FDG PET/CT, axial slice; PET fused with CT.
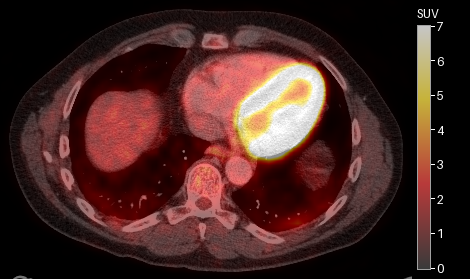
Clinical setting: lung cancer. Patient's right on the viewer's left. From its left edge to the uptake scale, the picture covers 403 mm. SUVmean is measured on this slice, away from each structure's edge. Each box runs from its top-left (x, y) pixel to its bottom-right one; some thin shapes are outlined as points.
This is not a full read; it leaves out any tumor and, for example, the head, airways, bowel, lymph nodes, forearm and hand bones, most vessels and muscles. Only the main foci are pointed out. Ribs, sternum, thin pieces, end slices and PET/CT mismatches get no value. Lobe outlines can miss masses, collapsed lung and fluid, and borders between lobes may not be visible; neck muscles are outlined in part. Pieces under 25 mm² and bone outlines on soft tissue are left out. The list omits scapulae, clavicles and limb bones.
Lower chest and upper abdomen.
Structures:
- Liver: (86, 93) to (156, 169); SUVmean 2.1
- Left lower lobe: (232, 122) to (351, 232); SUVmean 1.0
- Right lower lobe: (69, 105) to (208, 220); SUVmean 1.1
- Right middle lobe: (74, 45) to (185, 107); SUVmean 0.6
- Left upper lobe: (318, 64) to (350, 124)
- Myocardium: outline (298, 64) (310, 65) (322, 76) (325, 84) (322, 112) (299, 143) (280, 152) (261, 152) (252, 142) (271, 144) (282, 141) (308, 118) (317, 101) (317, 81) (305, 70) (294, 73) (265, 101) (245, 114) (242, 126) (238, 121) (238, 105) (269, 77); above SUV 7, the top of the scale
- Left atrium: (243, 131) to (251, 141)
- Right atrium: (183, 70) to (234, 136); SUVmean 1.8
- Left ventricle: (243, 71) to (317, 143); SUVmean 6.5
- Right ventricle: (209, 53) to (297, 106); SUVmean 2.4
- Aorta: (226, 156) to (251, 184); SUVmean 2.0
- Inferior vena cava: (189, 122) to (222, 140)
- Left deep back muscles: (207, 221) to (259, 253); SUVmean 0.8
- Right deep back muscles: (144, 219) to (197, 247); SUVmean 0.8
- Sternum: (201, 34) to (227, 48)
- Vertebrae (parts of two levels): (169, 164) to (234, 227) and (200, 222) to (205, 235); SUVmean 2.2
- Right ribs: (64, 82) to (80, 118) and (60, 136) to (68, 156) and (61, 170) to (73, 189) and (77, 199) to (103, 224) and outline (167, 207) (172, 208) (156, 223) (149, 224) (142, 229) (124, 229) (127, 225)
- Left ribs: (321, 57) to (345, 89) and (352, 121) to (359, 144) and (349, 157) to (360, 181) and (320, 196) to (345, 224) and outline (247, 222) (256, 225) (267, 233) (274, 234) (282, 240) (277, 243) (263, 240) (244, 227)